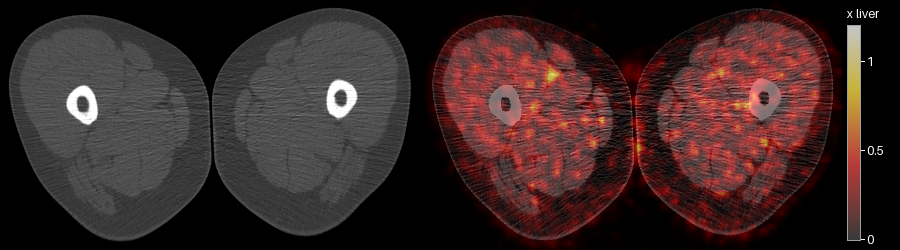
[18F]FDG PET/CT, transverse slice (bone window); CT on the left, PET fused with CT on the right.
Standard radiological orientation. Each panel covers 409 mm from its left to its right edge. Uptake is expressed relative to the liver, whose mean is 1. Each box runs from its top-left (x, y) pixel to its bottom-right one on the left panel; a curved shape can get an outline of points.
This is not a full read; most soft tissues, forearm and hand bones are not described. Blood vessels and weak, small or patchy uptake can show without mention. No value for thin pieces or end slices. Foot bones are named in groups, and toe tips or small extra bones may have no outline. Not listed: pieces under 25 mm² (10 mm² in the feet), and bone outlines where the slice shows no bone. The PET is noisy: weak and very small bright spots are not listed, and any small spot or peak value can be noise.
Thighs.
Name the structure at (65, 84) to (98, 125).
Right femur, mean uptake 0.1 times the liver's.
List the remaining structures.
Left femur: (325, 78) to (357, 119); mean uptake 0.2 times the liver's